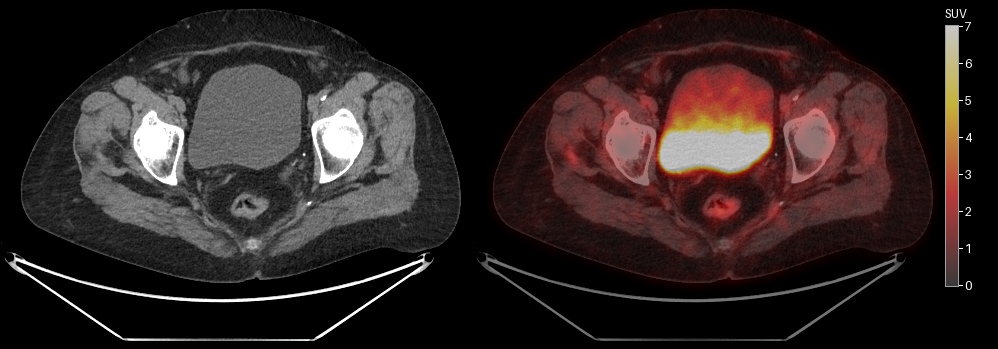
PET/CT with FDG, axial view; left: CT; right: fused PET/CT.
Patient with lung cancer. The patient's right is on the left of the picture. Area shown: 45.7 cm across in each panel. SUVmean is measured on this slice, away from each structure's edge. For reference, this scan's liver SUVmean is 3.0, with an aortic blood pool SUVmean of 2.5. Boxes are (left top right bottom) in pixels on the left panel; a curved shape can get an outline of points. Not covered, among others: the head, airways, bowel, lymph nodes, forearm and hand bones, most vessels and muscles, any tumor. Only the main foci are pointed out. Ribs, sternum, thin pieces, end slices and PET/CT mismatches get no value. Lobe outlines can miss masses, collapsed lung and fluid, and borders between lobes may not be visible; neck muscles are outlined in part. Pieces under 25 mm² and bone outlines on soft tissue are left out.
Pelvic level.
| Structure | Location | Uptake |
|---|---|---|
| urinary bladder | (189 66 300 166) | peak above SUV 7, the top of the scale |
| left external iliac or femoral artery | (318 89 328 100) | - |
| right external iliac or femoral artery | (168 95 177 103) | - |
| left external iliac or femoral vein | (307 95 319 112) | - |
| right external iliac or femoral vein | (175 100 185 112) | - |
| left gluteus maximus | outline 404,169 411,170 416,182 414,196 406,207 335,226 290,251 278,248 281,237 320,203 383,181 | SUVmean 0.8 |
| right gluteus maximus | outline 90,175 185,211 221,236 227,244 227,251 222,255 213,254 176,237 111,215 86,193 85,181 | SUVmean 0.7 |
| left gluteus medius | (375 105 410 175) | SUVmean 1.2 |
| right gluteus medius | (78 111 116 174) | SUVmean 1.2 |
| left gluteus minimus | (356 102 384 170) | SUVmean 0.9 |
| right gluteus minimus | (112 111 143 171) | SUVmean 1.1 |
| left iliopsoas | (318 81 363 116) | SUVmean 0.9 |
| right iliopsoas | (131 87 178 124) | SUVmean 1.0 |
| left ilium and acetabulum | (312 108 362 182) | SUVmean 0.9 |
| right ilium and acetabulum | (134 110 182 184) | SUVmean 1.0 |
| left femur | (340 133 346 142) | - |
Increased uptake in or close to the urinary bladder lies at (187 117 298 173); peak above SUV 7, the top of the scale.